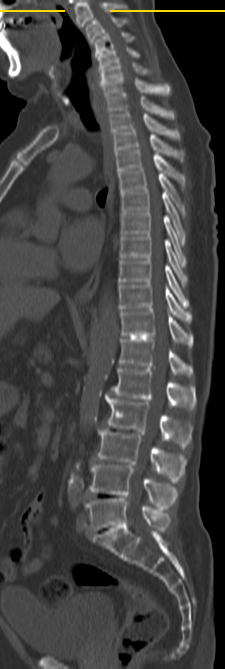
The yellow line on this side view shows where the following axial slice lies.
Level: C2.
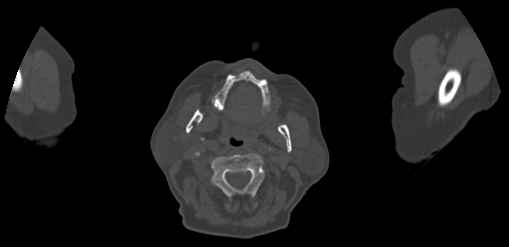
Axial CT, bone window.
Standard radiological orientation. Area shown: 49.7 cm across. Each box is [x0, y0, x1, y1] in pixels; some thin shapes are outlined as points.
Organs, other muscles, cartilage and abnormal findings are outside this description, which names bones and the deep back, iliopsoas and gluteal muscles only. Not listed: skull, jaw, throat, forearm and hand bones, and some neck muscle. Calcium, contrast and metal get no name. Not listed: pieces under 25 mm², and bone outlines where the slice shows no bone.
Anatomy:
C2: [212, 154, 263, 198]
Left humerus: [438, 67, 461, 106]
Right humerus: [13, 75, 22, 91]